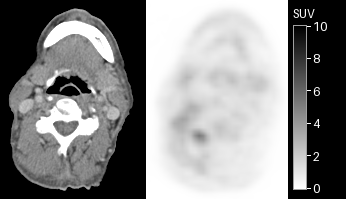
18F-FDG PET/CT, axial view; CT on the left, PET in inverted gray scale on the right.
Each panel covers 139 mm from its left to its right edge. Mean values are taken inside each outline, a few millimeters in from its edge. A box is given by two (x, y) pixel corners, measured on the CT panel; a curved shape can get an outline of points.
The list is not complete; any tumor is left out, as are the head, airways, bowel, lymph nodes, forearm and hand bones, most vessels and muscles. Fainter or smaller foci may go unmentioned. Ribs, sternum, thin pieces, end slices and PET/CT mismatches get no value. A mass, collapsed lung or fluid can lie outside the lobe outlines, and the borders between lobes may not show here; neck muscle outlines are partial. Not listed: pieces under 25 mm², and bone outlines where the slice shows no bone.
Level of the middle cervical spine.
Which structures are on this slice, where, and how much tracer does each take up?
Cervical vertebrae (parts of two levels): (56, 99)-(77, 111) and outline (53, 107) (64, 116) (74, 115) (80, 110) (81, 119) (97, 118) (97, 128) (89, 134) (75, 135) (69, 141) (65, 155) (58, 152) (61, 148) (58, 138) (49, 131) (39, 132) (36, 126) (41, 116) (48, 118) (52, 115) (50, 110); mean SUV 1.6
Focal uptake at the level of the middle of the neck, right of the midline, next to the spine, at (46, 132)-(58, 143): SUV up to 5.1 here. Focal uptake at the level of the middle of the neck, right of the midline, next to the spine, at (27, 105)-(50, 131): SUV up to 3.5 here. Uptake next to a vertebra can come from degenerative change or muscle, though infection, inflammation or a tumor can look alike.